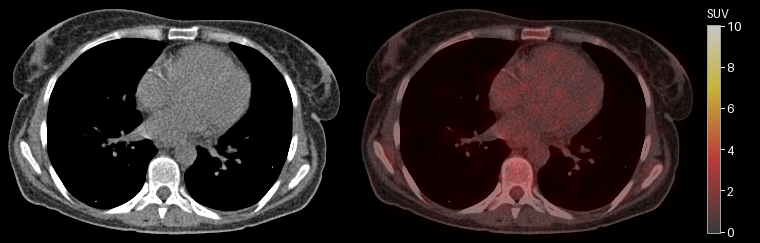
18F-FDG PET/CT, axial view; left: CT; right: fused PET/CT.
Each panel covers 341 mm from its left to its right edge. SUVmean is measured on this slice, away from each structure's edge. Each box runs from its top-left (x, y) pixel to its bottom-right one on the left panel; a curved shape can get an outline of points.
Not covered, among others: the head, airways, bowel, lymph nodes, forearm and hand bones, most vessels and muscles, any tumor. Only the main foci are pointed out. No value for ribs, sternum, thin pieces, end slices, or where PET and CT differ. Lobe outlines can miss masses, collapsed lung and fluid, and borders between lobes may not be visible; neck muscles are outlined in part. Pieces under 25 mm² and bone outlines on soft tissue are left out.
The slice passes through the chest.
Structures:
- Lower lobe of the left lung: (185, 112) to (291, 210); mean SUV 0.6
- Lower lobe of the right lung: (47, 105) to (155, 208); mean SUV 0.5
- Middle lobe of the right lung: (50, 39) to (161, 116); mean SUV 0.4
- Upper lobe of the left lung: (230, 43) to (291, 128); mean SUV 0.4
- Heart muscle: outline (230, 66) (243, 69) (251, 77) (252, 98) (246, 113) (234, 125) (215, 130) (210, 123) (226, 119) (241, 102) (244, 93) (241, 79) (232, 74) (211, 87) (188, 85) (216, 69); mean SUV 1.0
- Left atrium: (145, 106) to (209, 138); mean SUV 1.3
- Right atrium: (135, 65) to (174, 111); mean SUV 1.4
- Left ventricle: (182, 75) to (243, 122); mean SUV 1.2
- Right ventricle: (162, 45) to (234, 87); mean SUV 1.2
- Aorta: (175, 143) to (197, 165); mean SUV 1.4
- Left paraspinal muscles: (165, 208) to (198, 225); mean SUV 0.7
- Right paraspinal muscles: (132, 206) to (157, 222); mean SUV 0.8
- Left scapula: (290, 165) to (308, 186)
- Right scapula: (21, 142) to (39, 171)
- Sternum: (168, 28) to (196, 38)
- Vertebrae (parts of two levels): (135, 157) to (192, 211) and (159, 208) to (164, 218); mean SUV 2.2
- Right ribs: (84, 32) to (117, 50) and (45, 75) to (57, 99) and (41, 120) to (46, 144) and (50, 166) to (67, 198) and outline (145, 184) (148, 186) (147, 192) (129, 210) (115, 211) (114, 213) (107, 211) (131, 200) (141, 191)
- Left ribs: (284, 74) to (295, 105) and (289, 135) to (297, 159) and (256, 182) to (278, 210) and (180, 188) to (218, 218)